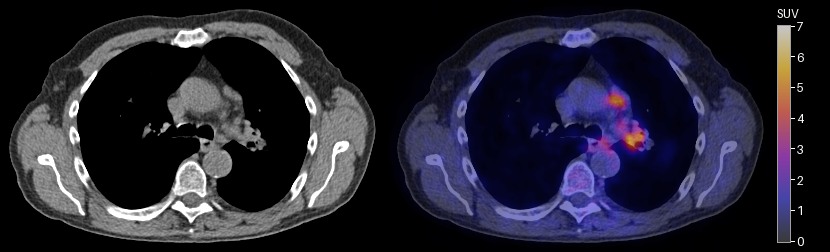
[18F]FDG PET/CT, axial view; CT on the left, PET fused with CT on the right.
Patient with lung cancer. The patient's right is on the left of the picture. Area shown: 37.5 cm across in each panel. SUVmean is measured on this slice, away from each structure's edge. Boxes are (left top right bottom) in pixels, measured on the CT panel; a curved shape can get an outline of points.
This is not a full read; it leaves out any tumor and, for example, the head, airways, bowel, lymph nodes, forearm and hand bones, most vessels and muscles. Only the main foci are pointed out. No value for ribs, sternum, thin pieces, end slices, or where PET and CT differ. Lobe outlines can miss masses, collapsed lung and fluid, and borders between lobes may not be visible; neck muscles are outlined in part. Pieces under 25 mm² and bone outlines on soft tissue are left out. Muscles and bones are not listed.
Chest.
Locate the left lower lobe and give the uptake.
At (218 158 298 210); SUVmean 0.4.
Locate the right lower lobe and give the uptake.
Outline 191,139 197,142 197,150 180,161 169,189 154,203 141,207 119,206 99,189 155,170 187,147; SUVmean 0.4.
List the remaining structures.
Left upper lobe: (205 39 309 170); SUVmean 0.3
Right upper lobe: (78 44 200 187); SUVmean 0.4
Aorta: (181 77 220 112) and (202 148 232 178); SUVmean 1.3
There is a focus of increased uptake in the chest, left of the midline, next to the left upper lobe (peak SUV 5.7 in this picture), at (234 125 256 151). There is a focus of increased uptake in the chest, left of the midline, next to the aorta (peak SUV 5.4 in this picture), at (222 91 238 109). There is a focus of increased uptake in the chest, left of the midline, next to the aorta (peak SUV 3.6 in this picture), at (210 137 221 145).